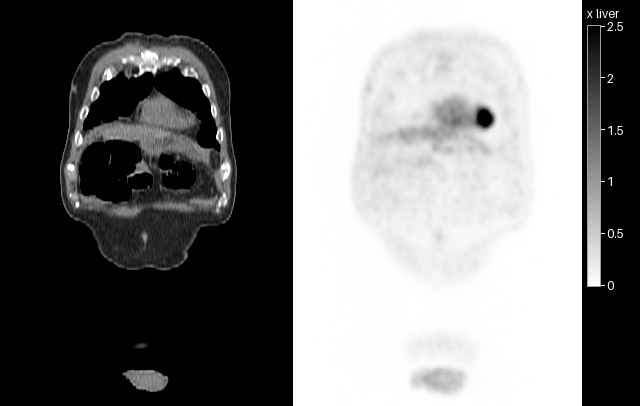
PET/CT with FDG, coronal view; CT on the left, PET in inverted gray scale on the right.
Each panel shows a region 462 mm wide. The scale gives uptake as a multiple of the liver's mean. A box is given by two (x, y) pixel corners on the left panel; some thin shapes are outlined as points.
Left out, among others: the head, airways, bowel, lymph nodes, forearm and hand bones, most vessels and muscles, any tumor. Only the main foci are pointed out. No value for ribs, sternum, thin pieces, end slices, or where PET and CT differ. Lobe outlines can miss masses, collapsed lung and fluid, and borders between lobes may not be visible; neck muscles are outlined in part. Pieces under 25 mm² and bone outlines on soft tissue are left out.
The plane lies in the front part of the trunk.
| Structure | Location | Uptake |
|---|---|---|
| liver | (102, 125)-(167, 140) | here 0.8 times the whole liver's mean |
| right middle lobe | (85, 87)-(149, 127) | mean uptake 0.2 times the liver's |
| left upper lobe | outline (170, 72) (178, 72) (181, 78) (191, 78) (192, 81) (196, 81) (199, 84) (199, 90) (208, 103) (209, 115) (215, 128) (214, 140) (218, 144) (218, 149) (216, 146) (202, 146) (199, 143) (198, 134) (203, 122) (198, 109) (194, 105) (182, 105) (181, 102) (176, 102) (171, 96) (166, 96) (165, 93) (162, 93) (158, 86) (155, 86) (155, 81) (158, 78) (161, 78) (162, 75) (169, 75) | mean uptake 0.2 times the liver's |
| right upper lobe | (102, 75)-(152, 90) | - |
| stomach | (140, 134)-(191, 155) | mean uptake 0.5 times the liver's |
| myocardium | (187, 116)-(194, 124) | peak above 2.5 times the liver's mean, the top of the scale |
| right ventricle | (142, 97)-(185, 127) | mean uptake 1.1 times the liver's |
| sternum | (138, 50)-(159, 74) | - |
| right ribs | (104, 69)-(107, 77) and (91, 87)-(98, 99) and (80, 109)-(88, 118) and (75, 134)-(81, 143) | - |
| left ribs | (189, 69)-(197, 77) and (203, 84)-(208, 96) and (211, 106)-(216, 115) and (217, 131)-(221, 143) | - |